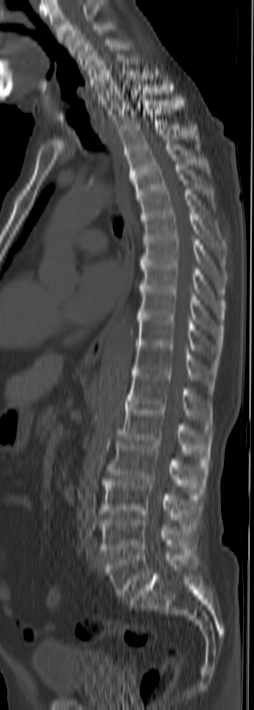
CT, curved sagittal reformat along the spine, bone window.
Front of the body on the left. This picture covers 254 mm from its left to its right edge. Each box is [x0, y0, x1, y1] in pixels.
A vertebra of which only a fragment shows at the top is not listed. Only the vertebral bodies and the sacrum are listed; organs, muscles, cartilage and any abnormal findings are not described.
C2 at [46, 0, 72, 39] (only partly shown). C3 at [67, 30, 83, 50]. The C4 vertebra is at [78, 45, 96, 64]. The C5 vertebra is at [88, 60, 106, 79]. The C6 vertebra is at [96, 78, 115, 95]. C7: [105, 90, 124, 109]. The T1 vertebra is at [115, 109, 135, 129]. The T2 vertebra is at [122, 130, 144, 149]. The T3 vertebra is at [129, 150, 154, 174]. T4: [132, 170, 164, 194]. T5: [139, 195, 171, 214]. T6: [144, 215, 176, 239]. T7 at [145, 240, 178, 264]. The T8 vertebra is at [144, 269, 177, 289]. The T9 vertebra is at [142, 295, 175, 314]. The T10 vertebra is at [139, 315, 173, 344]. T11 at [133, 350, 171, 374]. The T12 vertebra is at [128, 380, 168, 404]. L1 at [123, 409, 163, 440]. The L2 vertebra is at [110, 445, 156, 479]. L3 at [105, 480, 150, 509]. L4 at [102, 520, 144, 549]. The L5 vertebra is at [107, 555, 148, 591]. Sacrum and coccyx at [131, 575, 223, 699].